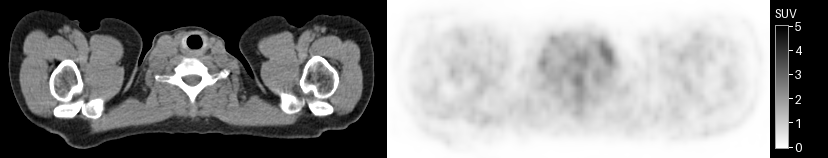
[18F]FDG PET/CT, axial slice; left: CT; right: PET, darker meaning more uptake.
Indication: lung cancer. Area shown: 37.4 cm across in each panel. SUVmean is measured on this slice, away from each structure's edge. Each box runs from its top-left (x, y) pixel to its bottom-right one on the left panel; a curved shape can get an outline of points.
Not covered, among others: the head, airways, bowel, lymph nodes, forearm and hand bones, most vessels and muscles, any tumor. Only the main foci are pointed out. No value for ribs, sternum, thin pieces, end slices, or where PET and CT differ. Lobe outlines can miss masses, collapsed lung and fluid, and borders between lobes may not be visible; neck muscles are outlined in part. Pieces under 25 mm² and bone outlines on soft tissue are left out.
Lower neck.
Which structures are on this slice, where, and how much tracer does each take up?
Left deep back muscles (part), (200, 91) to (223, 113), SUVmean about 1.1. The right deep back muscles (part) are at (160, 89) to (185, 111), SUVmean about 1.2. Left clavicle: (280, 94) to (302, 112). Right clavicle at (82, 99) to (103, 117). Left humerus, (300, 55) to (338, 99), SUVmean about 0.6. Right humerus, (49, 59) to (83, 102), SUVmean about 0.8. Left scapula (306, 94) to (332, 115): SUVmean about 0.7. Right scapula, (54, 96) to (83, 117), SUVmean about 0.9. Cervical vertebra: outline (197, 61) (205, 66) (209, 75) (223, 71) (228, 74) (204, 85) (193, 99) (177, 83) (155, 77) (173, 77) (177, 74) (177, 66) (182, 64) (184, 68) (193, 68).